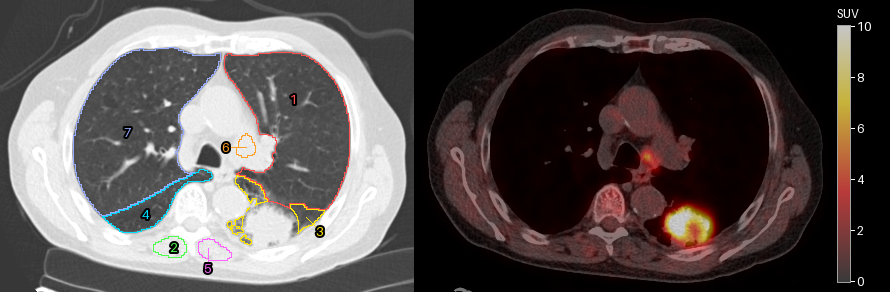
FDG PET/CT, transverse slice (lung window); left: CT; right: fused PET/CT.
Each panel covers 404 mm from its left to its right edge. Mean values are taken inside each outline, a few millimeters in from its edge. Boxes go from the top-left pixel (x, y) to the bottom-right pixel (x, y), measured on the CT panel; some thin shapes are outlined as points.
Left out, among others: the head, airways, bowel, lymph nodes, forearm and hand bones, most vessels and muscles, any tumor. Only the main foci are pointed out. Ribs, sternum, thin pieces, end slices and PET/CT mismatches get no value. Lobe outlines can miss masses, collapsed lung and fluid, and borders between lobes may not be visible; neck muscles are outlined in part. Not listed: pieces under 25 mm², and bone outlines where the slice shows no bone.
The slice passes through the chest.
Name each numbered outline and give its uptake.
1: upper lobe of the left lung, mean SUV 0.3
2: right paraspinal muscles, mean SUV 1.2
3: lower lobe of the left lung
4: lower lobe of the right lung, mean SUV 0.4
5: left paraspinal muscles, mean SUV 0.8
6: pulmonary artery
7: upper lobe of the right lung, mean SUV 0.3
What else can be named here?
Aorta: (201, 87) to (240, 135) and (213, 185) to (246, 218); mean SUV 1.1
Left scapula: outline (370, 187) (375, 189) (375, 194) (362, 204) (352, 224) (335, 240) (302, 260) (309, 251) (336, 237) (349, 224) (358, 209) (360, 198)
Right scapula: outline (37, 147) (45, 154) (50, 188) (57, 195) (57, 201) (64, 213) (77, 225) (85, 239) (78, 237) (76, 229) (63, 215) (48, 191) (43, 167) (33, 155) (33, 150)
Sternum: (203, 35) to (239, 52)
Vertebrae (parts of two levels): (175, 185) to (206, 221) and (170, 227) to (209, 243) and (188, 246) to (194, 252); mean SUV 2.1
Right ribs: (116, 39) to (149, 57) and (64, 130) to (70, 172) and (71, 192) to (92, 221) and (105, 230) to (130, 243)
Left ribs: outline (338, 78) (351, 93) (357, 113) (357, 151) (352, 151) (349, 109) and (319, 196) to (344, 231) and (250, 247) to (292, 260)
A focus of increased uptake lies in the chest, left of the midline, next to the lower lobe of the left lung and a left rib, at (244, 203) to (297, 249); peak above the display maximum of SUV 10. Focal uptake in the chest, left of the midline, next to the upper lobe of the left lung, at (222, 150) to (240, 171): SUV up to 5.9 here.